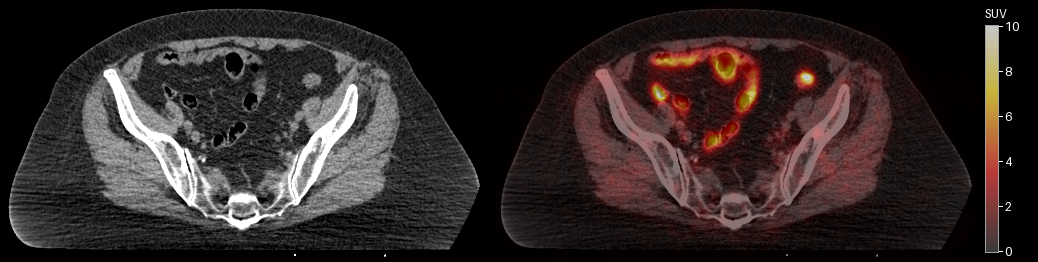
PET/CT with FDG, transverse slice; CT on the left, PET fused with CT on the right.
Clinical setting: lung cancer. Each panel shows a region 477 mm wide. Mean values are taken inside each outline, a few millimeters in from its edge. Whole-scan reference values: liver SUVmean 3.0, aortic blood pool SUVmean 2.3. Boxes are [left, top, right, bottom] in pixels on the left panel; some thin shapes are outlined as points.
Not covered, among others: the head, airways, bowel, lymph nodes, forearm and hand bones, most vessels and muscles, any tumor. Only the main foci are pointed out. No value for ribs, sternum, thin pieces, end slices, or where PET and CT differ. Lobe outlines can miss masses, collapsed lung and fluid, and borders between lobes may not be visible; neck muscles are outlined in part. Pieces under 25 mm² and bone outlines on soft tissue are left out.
Pelvis.
Left iliac artery at [295, 111, 303, 119]. Right iliac artery: [184, 120, 192, 128]. The left iliac vein is at [290, 120, 298, 131]. The right iliac vein is at [190, 131, 198, 141]. Left gluteus maximus, [290, 157, 385, 219], SUVmean about 1.0. Right gluteus maximus outline 99,166 137,175 172,199 189,206 201,222 190,222 118,198 102,184: SUVmean about 1.1. Left gluteus medius, outline 382,83 388,86 395,106 394,130 388,144 368,158 326,174 333,155 369,124, SUVmean about 1.2. Right gluteus medius, outline 90,99 97,100 104,124 111,133 154,159 163,171 163,179 148,178 134,168 105,164 95,158 82,124 82,112, SUVmean about 1.1. Left gluteus minimus outline 370,83 375,86 375,93 368,119 354,136 342,141 342,137 355,124 359,89: SUVmean about 0.8. Right gluteus minimus, outline 102,85 111,91 115,110 124,127 144,147 122,138 108,124 101,96, SUVmean about 0.7. Left iliopsoas, [302, 69, 355, 128], SUVmean about 1.0. Right iliopsoas [127, 88, 181, 133]: SUVmean about 1.0. Left ilium, outline 352,85 357,88 354,119 332,143 314,181 296,202 292,179 299,155 312,135 335,116, SUVmean about 1.1. Right ilium outline 107,69 114,69 138,119 153,131 169,135 183,149 184,161 191,175 189,201 185,201 170,184 152,148 125,127 115,92 104,76: SUVmean about 0.9. The sacrum is at outline 187,152 208,183 208,198 216,209 223,209 230,197 239,192 254,196 262,208 268,208 278,199 278,185 297,157 289,179 294,202 287,205 280,215 264,216 244,228 223,218 205,216 192,204 195,180, SUVmean about 0.8.
There is increased uptake outside the named organs at [164, 55, 205, 66], [160, 85, 174, 101], [308, 71, 321, 84] and [215, 135, 230, 146] (brightest of these: peak over SUV 10, where the scale ends). Uptake is also increased at [220, 53, 248, 80] and [246, 72, 264, 111] (brightest of these: peak SUV 8.5 in this picture).